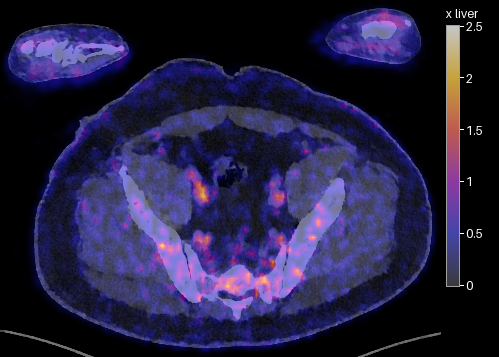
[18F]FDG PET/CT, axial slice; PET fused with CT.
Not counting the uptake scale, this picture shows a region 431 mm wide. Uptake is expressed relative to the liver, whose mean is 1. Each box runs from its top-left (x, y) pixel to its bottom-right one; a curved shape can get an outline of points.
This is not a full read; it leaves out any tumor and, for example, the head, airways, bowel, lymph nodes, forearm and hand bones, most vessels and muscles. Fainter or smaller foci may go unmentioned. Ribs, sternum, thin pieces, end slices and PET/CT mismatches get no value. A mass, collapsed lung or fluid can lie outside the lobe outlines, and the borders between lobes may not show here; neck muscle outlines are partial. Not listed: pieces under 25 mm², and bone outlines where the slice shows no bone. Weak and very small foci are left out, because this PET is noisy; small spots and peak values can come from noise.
Pelvis.
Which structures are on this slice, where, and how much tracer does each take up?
Structures:
- Left iliac artery: (270, 173) to (280, 188)
- Right iliac artery: (187, 166) to (200, 183)
- Left iliac vein: (268, 187) to (283, 206); about 1.2 x liver
- Right iliac vein: (193, 184) to (207, 203)
- Left paraspinal muscles: (250, 304) to (264, 312)
- Right paraspinal muscles: (204, 303) to (230, 317); about 0.3 x liver
- Left gluteus maximus: outline (370, 264) (377, 264) (380, 269) (364, 282) (303, 308) (287, 308) (291, 296) (304, 287); about 0.2 x liver
- Right gluteus maximus: (85, 272) to (184, 314); about 0.3 x liver
- Left gluteus medius: (318, 175) to (394, 269); about 0.3 x liver
- Right gluteus medius: (81, 182) to (166, 280); about 0.4 x liver
- Left gluteus minimus: (328, 175) to (367, 234); about 0.4 x liver
- Right gluteus minimus: outline (111, 176) (120, 182) (127, 212) (146, 233) (152, 242) (150, 245) (128, 234) (114, 220) (105, 186); about 0.3 x liver
- Left iliopsoas muscle: (285, 146) to (349, 214); about 0.2 x liver
- Right iliopsoas muscle: (127, 156) to (189, 225); about 0.3 x liver
- Left iliac bone: outline (337, 177) (344, 181) (344, 199) (339, 213) (320, 235) (293, 288) (285, 296) (280, 296) (289, 244) (298, 224); about 0.6 x liver
- Right iliac bone: outline (122, 169) (124, 176) (135, 183) (153, 213) (178, 235) (195, 300) (186, 299) (176, 288) (153, 238) (133, 219); about 0.7 x liver
- Sacrum: outline (186, 246) (190, 247) (202, 273) (215, 280) (221, 280) (235, 269) (241, 269) (252, 280) (268, 277) (277, 270) (277, 258) (284, 249) (279, 296) (272, 296) (271, 303) (266, 303) (262, 299) (261, 286) (248, 289) (244, 296) (215, 288) (213, 300) (208, 302) (202, 297) (197, 302) and (222, 298) to (253, 319); about 0.9 x liver